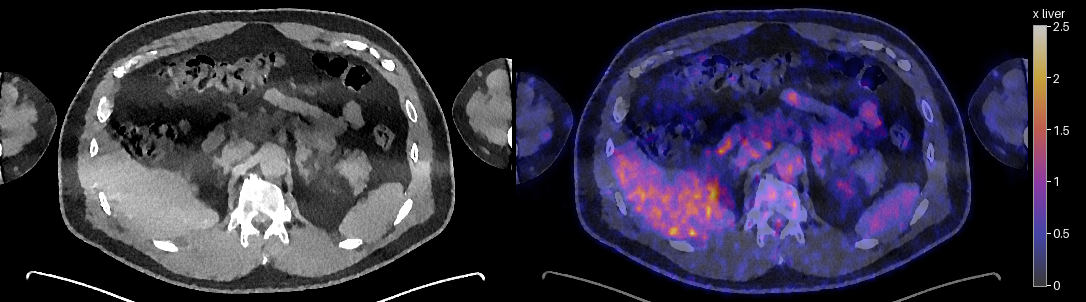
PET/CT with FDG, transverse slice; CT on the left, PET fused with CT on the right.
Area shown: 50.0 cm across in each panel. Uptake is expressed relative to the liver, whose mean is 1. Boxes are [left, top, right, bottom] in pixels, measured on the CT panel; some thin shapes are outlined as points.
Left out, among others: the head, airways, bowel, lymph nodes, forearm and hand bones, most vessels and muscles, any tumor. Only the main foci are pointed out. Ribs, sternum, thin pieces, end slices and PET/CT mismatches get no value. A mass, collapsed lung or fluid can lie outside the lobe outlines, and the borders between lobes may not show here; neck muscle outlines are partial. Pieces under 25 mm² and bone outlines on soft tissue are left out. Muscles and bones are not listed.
The slice passes through the abdomen.
Left adrenal gland: [296, 154, 312, 179]. The right adrenal gland is at [215, 157, 229, 173]. The left kidney is at [324, 183, 341, 196]. Liver, [98, 139, 215, 237], here 1.1 times the whole liver's mean. The pancreas is at [229, 109, 283, 135] and [344, 151, 372, 190], mean uptake 0.5 times the liver's. The spleen is at [341, 185, 403, 236], mean uptake 0.7 times the liver's. The aorta is at [259, 148, 286, 174], mean uptake 0.8 times the liver's. Inferior vena cava [221, 140, 252, 164]: mean uptake 0.8 times the liver's. Portal and splenic vein: outline 280,120 297,129 304,143 303,156 298,153 295,137 291,131 287,128 283,131 268,129 269,124 278,123.